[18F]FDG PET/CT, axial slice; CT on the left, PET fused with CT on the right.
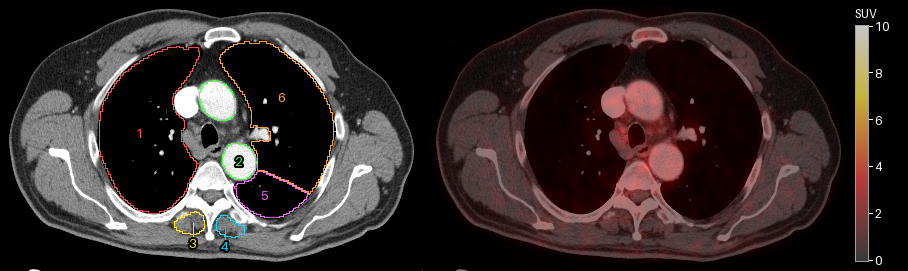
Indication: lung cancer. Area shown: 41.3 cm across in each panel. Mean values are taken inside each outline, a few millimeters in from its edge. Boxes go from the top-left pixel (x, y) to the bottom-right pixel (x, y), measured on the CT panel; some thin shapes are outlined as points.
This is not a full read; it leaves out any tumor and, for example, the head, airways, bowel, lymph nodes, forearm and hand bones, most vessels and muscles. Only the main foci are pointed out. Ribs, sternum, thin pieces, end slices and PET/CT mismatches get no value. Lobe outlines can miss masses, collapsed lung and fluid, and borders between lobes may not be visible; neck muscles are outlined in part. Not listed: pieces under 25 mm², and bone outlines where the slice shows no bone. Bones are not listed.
Thoracic level.
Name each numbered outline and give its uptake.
1: right upper lobe, SUVmean about 0.6
2: aorta, SUVmean about 2.0
3: right deep back muscles, SUVmean about 1.0
4: left deep back muscles, SUVmean about 0.8
5: left lower lobe, SUVmean about 0.6
6: left upper lobe, SUVmean about 0.5